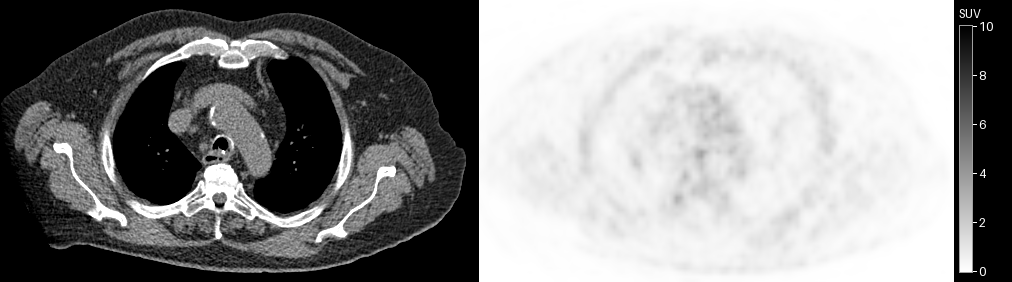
[18F]FDG PET/CT, axial view; CT on the left, PET in inverted gray scale on the right.
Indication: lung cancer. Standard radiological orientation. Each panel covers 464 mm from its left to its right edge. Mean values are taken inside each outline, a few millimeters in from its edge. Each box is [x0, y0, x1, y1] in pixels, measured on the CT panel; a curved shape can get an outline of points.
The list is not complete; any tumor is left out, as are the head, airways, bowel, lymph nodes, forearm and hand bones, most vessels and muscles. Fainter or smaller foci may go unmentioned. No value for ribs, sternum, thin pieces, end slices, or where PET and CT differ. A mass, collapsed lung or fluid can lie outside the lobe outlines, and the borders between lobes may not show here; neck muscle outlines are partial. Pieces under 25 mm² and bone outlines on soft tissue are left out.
Thoracic level.
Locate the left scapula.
Outline 381,167 393,167 395,172 392,176 382,177 373,197 348,216 343,223 346,233 343,236 327,234 317,240 321,231 338,224 372,194.
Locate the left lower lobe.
At [255, 193, 307, 212].
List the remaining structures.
Right scapula: outline 56,143 69,145 78,178 104,206 121,213 125,224 111,216 98,219 89,213 95,201 74,177 68,156 54,149; SUVmean about 0.8
Right ribs: [143, 50, 181, 78] and [103, 136, 114, 183] and outline 200,182 203,185 202,193 179,212 154,218 138,212 132,206 132,202 152,208 174,204 189,195
Aorta: [214, 93, 270, 176]; SUVmean about 1.8
Left upper lobe: [255, 60, 340, 203]; SUVmean about 0.5
Right deep back muscles: [175, 210, 213, 236]; SUVmean about 0.7
Left deep back muscles: [223, 213, 260, 236]; SUVmean about 0.6
Right upper lobe: [114, 63, 199, 204]; SUVmean about 0.6
Left ribs: [335, 131, 350, 190] and outline 239,184 253,202 281,219 317,207 320,208 319,213 297,226 278,226 257,215 237,196
Vertebrae (parts of two levels): [204, 163, 236, 184] and outline 208,185 233,188 234,198 250,208 253,218 226,209 228,194 223,190 211,194 213,207 201,207 186,215 184,208 202,199 and [215, 217, 220, 238]; SUVmean about 1.5
Sternum: [219, 41, 248, 68]